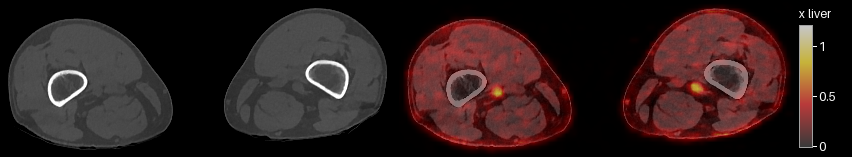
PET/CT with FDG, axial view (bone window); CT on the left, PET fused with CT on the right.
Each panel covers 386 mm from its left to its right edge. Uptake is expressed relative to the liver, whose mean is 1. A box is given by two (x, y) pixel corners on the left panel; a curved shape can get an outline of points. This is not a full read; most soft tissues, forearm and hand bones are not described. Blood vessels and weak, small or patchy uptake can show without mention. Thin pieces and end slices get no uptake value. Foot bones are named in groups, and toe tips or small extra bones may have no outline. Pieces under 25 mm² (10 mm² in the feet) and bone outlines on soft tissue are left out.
The slice passes through the thighs.
[{"structure": "left femur", "location": "(305, 58)-(349, 98)", "uptake": "mean uptake 0.1 times the liver's"}, {"structure": "right femur", "location": "(47, 69)-(88, 106)", "uptake": "mean uptake 0.1 times the liver's"}]